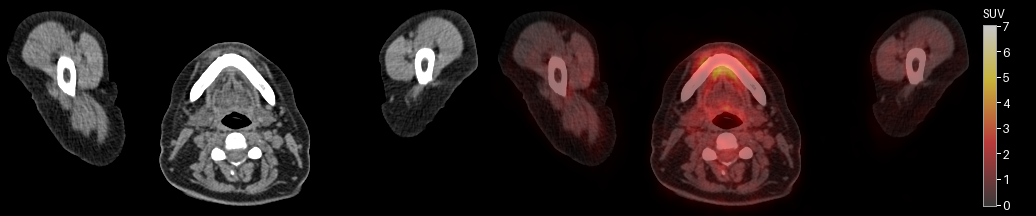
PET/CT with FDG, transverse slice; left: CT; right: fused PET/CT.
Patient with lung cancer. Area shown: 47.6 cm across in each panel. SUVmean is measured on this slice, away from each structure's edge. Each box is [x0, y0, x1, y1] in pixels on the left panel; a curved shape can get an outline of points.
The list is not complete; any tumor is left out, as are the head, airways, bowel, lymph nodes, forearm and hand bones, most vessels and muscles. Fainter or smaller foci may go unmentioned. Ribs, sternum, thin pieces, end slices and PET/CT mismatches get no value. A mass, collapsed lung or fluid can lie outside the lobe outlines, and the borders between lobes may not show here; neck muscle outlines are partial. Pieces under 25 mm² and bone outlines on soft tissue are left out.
Level of the middle cervical spine.
Structures:
- Left humerus: [415, 47, 433, 84]; mean SUV 1.0
- Right humerus: [57, 55, 75, 96]; mean SUV 0.9
- Cervical vertebrae (parts of two levels): [226, 133, 244, 147] and [249, 147, 260, 154] and [212, 148, 222, 158] and [217, 153, 224, 158] and [249, 153, 260, 158]
There is a focus of increased uptake at the level of the middle of the neck, over 4 cm in front of the spine, near the midline (SUV up to 4.6 here), at [219, 62, 249, 88]. A focus of increased uptake lies at the level of the middle of the neck, over 4 cm in front of the spine, at [205, 55, 221, 69]; SUV up to 3.6 here. Focal uptake at the level of the middle of the neck, over 4 cm in front of the spine, at [239, 55, 262, 74]: SUV up to 3.2 here. There is a focus of increased uptake at the level of the middle of the neck, near the midline, in front of the spine (SUV up to 3.1 here), at [231, 105, 240, 110].